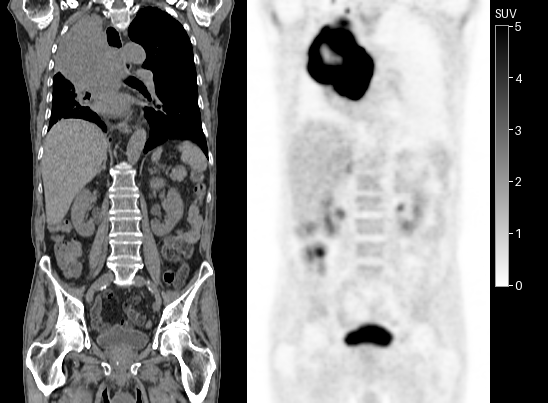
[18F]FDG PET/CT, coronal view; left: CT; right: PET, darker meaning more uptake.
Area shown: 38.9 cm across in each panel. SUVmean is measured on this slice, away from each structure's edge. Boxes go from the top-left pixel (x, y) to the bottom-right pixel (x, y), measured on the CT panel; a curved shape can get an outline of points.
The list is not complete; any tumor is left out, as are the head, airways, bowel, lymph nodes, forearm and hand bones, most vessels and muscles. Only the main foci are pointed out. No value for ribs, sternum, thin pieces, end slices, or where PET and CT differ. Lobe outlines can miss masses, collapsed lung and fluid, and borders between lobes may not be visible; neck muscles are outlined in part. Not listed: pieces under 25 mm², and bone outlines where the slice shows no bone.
The plane lies in the middle of the trunk.
Outlined structures:
- Left adrenal gland: (149, 169) to (155, 173)
- Right adrenal gland: (97, 157) to (106, 173)
- Urinary bladder: (96, 326) to (147, 350); peak over SUV 5, where the scale ends
- Left kidney: (151, 187) to (182, 235) and (150, 178) to (164, 188); SUVmean about 1.6
- Right kidney: (71, 189) to (94, 235); SUVmean about 1.9
- Liver: (41, 120) to (106, 224); SUVmean about 1.1
- Left lower lobe: (143, 86) to (207, 156); SUVmean about 0.3
- Right lower lobe: outline (57, 73) (61, 73) (64, 80) (63, 81) (62, 80) (60, 81) (59, 83) (57, 83) (56, 84) (56, 89) (55, 91) (54, 89) (53, 90) (53, 93) (54, 94) (56, 94) (56, 95) (58, 96) (60, 99) (61, 99) (61, 104) (63, 105) (64, 107) (72, 107) (73, 109) (77, 109) (78, 111) (80, 111) (81, 109) (88, 109) (89, 111) (91, 112) (94, 112) (95, 115) (97, 116) (98, 118) (99, 118) (99, 121) (100, 122) (102, 122) (103, 125) (105, 126) (105, 130) (103, 130) (101, 126) (98, 125) (97, 123) (95, 123) (94, 121) (92, 121) (91, 119) (84, 119) (83, 117) (62, 117) (61, 119) (59, 119) (58, 121) (56, 121) (55, 123) (53, 123) (52, 125) (49, 126) (48, 128) (48, 126) (49, 125) (49, 122) (50, 121) (50, 118) (51, 117) (51, 114) (52, 113) (52, 105) (53, 104) (53, 88) (54, 87) (54, 77) (55, 75) (57, 74); SUVmean about 0.2
- Right middle lobe: (54, 77) to (85, 108); SUVmean about 0.2
- Left upper lobe: (128, 7) to (197, 96); SUVmean about 0.2
- Pancreas: (170, 169) to (186, 181); SUVmean about 0.9
- Spleen: (177, 141) to (206, 170) and (151, 146) to (162, 160); SUVmean about 1.0
- Left atrium: (99, 96) to (128, 117); SUVmean about 0.9
- Aorta: (126, 129) to (145, 164) and (123, 43) to (145, 65); SUVmean about 0.7
- Left iliac artery: outline (147, 279) (149, 279) (150, 282) (153, 283) (155, 285) (155, 288) (157, 289) (160, 298) (159, 305) (156, 301) (156, 298) (154, 297) (153, 292) (149, 290) (146, 284)
- Left iliac vein: (133, 274) to (144, 286) and (153, 302) to (159, 310); SUVmean about 0.7
- Right iliac vein: outline (106, 272) (112, 274) (110, 282) (103, 284) (98, 290) (95, 290) (91, 296) (91, 301) (87, 301) (86, 294) (92, 283); SUVmean about 0.8
- Pulmonary artery: (137, 69) to (153, 91); SUVmean about 0.8
- Left gluteus medius: (201, 277) to (215, 340); SUVmean about 0.6
- Right gluteus medius: (26, 272) to (45, 342); SUVmean about 0.5
- Left gluteus minimus: (188, 292) to (202, 342); SUVmean about 0.5
- Right gluteus minimus: outline (49, 283) (56, 292) (59, 310) (55, 323) (47, 335) (43, 336) (41, 340) (36, 340) (48, 320) (50, 306) (48, 301); SUVmean about 0.6
- Left psoas: (139, 197) to (159, 286); SUVmean about 0.7
- Left iliopsoas: outline (196, 274) (196, 278) (191, 286) (177, 299) (165, 305) (163, 292) (183, 289); SUVmean about 0.7
- Right psoas: (89, 201) to (108, 275); SUVmean about 0.6
- Right iliopsoas: (60, 281) to (83, 299)
- Left ilium and acetabulum: outline (203, 261) (209, 264) (211, 275) (205, 277) (189, 300) (185, 315) (187, 331) (185, 333) (182, 331) (170, 331) (163, 336) (159, 336) (157, 339) (158, 348) (154, 350) (153, 339) (158, 331) (158, 324) (165, 307) (177, 300) (194, 284) (200, 273) (200, 266); SUVmean about 0.7
- Left inferior pubic (ischiopubic) ramus: (131, 362) to (139, 374)
- Left acetabulum: (160, 345) to (164, 353)
- Right ilium and acetabulum: outline (43, 255) (47, 255) (50, 271) (59, 286) (78, 300) (82, 306) (82, 318) (89, 339) (89, 348) (85, 346) (80, 348) (82, 339) (72, 327) (57, 327) (60, 304) (52, 281) (39, 265); SUVmean about 0.8
- Right inferior pubic (ischiopubic) ramus: (101, 362) to (110, 374)
- Left clavicle: (167, 0) to (177, 5)
- Right clavicle: (67, 0) to (77, 8)
- Left femur: (161, 328) to (214, 402); SUVmean about 0.3
- Right femur: (26, 324) to (82, 396); SUVmean about 0.3
- Left humerus: (194, 0) to (221, 16); SUVmean about 0.2
- Right humerus: (23, 0) to (52, 21); SUVmean about 0.3
- Left scapula: (190, 2) to (210, 25) and (176, 0) to (186, 8); SUVmean about 0.8
- Right scapula: (37, 15) to (52, 27) and (60, 2) to (66, 8)
- Vertebrae (parts of 8 levels): (93, 0) to (113, 6) and (123, 0) to (132, 3) and (107, 4) to (131, 25) and (116, 161) to (128, 168) and (109, 169) to (136, 190) and (109, 195) to (138, 213) and (109, 217) to (141, 235) and (107, 240) to (140, 260) and (107, 262) to (142, 284); SUVmean about 1.1
- Right ribs: (88, 2) to (91, 6) and (62, 26) to (66, 33) and (52, 45) to (55, 51) and (49, 60) to (52, 70) and (48, 79) to (51, 85) and (46, 94) to (51, 102) and (45, 109) to (49, 119) and (42, 126) to (45, 134) and (38, 146) to (42, 158) and (38, 184) to (41, 192)
- Left ribs: (131, 6) to (137, 12) and (167, 7) to (176, 16) and (184, 24) to (188, 29) and (190, 37) to (195, 44) and (194, 54) to (197, 63) and (197, 75) to (200, 85) and (198, 97) to (202, 108) and (203, 124) to (206, 136) and (208, 152) to (211, 164) and (207, 193) to (210, 201)
Increased uptake in the chest, right of the midline covers (59, 17) to (127, 100) (peak over SUV 5, where the scale ends).
There is also increased uptake at (70, 249) to (74, 254) (peak SUV 4.6 in this picture), outside the named organs.